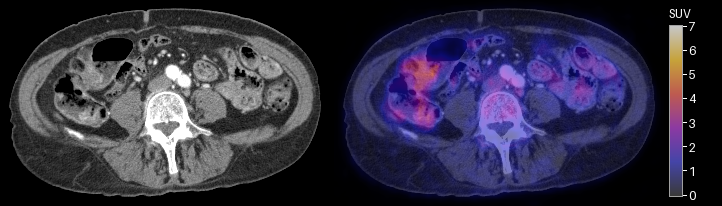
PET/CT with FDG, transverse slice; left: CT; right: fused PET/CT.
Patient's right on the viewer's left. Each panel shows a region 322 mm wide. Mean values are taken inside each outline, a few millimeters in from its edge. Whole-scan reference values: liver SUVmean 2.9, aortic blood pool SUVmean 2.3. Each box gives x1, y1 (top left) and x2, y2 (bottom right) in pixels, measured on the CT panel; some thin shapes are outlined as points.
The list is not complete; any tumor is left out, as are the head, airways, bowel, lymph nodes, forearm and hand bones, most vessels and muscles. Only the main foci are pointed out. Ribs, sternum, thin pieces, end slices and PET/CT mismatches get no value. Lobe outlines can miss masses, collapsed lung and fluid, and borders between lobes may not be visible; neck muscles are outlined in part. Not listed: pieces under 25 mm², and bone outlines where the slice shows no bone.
Level of the iliac crests.
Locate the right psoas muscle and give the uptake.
At x1=111 y1=91 x2=142 y2=129; mean SUV 0.8.
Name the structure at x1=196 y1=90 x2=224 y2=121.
Left psoas muscle, mean SUV 0.9.
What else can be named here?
Left common iliac artery: x1=179 y1=74 x2=190 y2=87
Right common iliac artery: x1=165 y1=65 x2=179 y2=80
Left paraspinal muscles: x1=179 y1=139 x2=230 y2=181; mean SUV 0.7
Vertebra: outline 163,91 178,94 190,121 210,131 208,135 186,135 176,141 173,150 176,172 172,173 169,172 165,150 153,140 149,130 168,137 180,122 159,121 146,126 149,101; mean SUV 2.0
Right paraspinal muscles: x1=106 y1=144 x2=165 y2=184; mean SUV 0.8
Right iliac bone: x1=65 y1=128 x2=84 y2=140